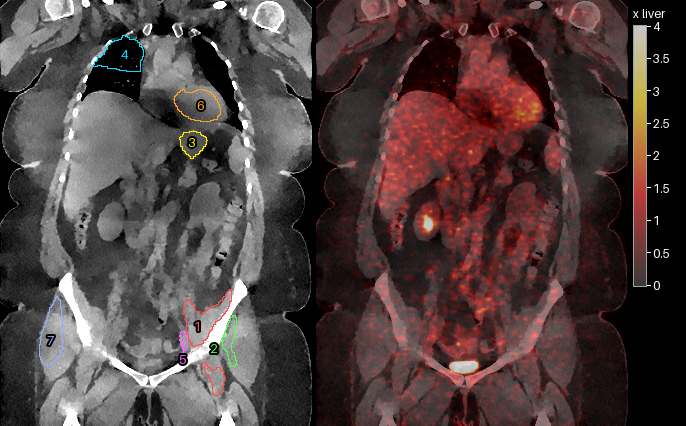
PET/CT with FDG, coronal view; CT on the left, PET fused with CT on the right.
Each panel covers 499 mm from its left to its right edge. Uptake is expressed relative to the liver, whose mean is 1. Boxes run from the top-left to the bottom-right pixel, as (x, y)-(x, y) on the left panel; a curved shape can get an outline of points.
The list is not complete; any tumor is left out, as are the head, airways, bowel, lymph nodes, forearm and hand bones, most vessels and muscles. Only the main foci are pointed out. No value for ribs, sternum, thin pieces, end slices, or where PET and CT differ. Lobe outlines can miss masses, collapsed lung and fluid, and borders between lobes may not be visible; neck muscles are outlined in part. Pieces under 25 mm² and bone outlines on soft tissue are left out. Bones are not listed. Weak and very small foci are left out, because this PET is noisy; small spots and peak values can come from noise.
The plane lies in the middle of the trunk.
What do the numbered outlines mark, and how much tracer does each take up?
1: left iliopsoas, mean uptake 0.3 times the liver's
2: left gluteus minimus, mean uptake 0.3 times the liver's
3: stomach, mean uptake 0.7 times the liver's
4: right upper lobe, mean uptake 0.2 times the liver's
5: left external iliac or femoral vein, mean uptake 1.1 times the liver's
6: left ventricle, mean uptake 1.4 times the liver's
7: right gluteus medius, mean uptake 0.3 times the liver's
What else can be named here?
Urinary bladder: (133, 357)-(162, 371); peak above 4 times the liver's mean, the top of the scale
Right kidney: (97, 201)-(121, 239); mean uptake 1.9 times the liver's
Liver: (63, 90)-(181, 218); here 1.0 times the whole liver's mean
Right middle lobe: (82, 66)-(139, 99); mean uptake 0.3 times the liver's
Left upper lobe: outline (194, 35) (200, 35) (202, 39) (209, 42) (217, 55) (224, 61) (233, 87) (232, 95) (237, 102) (237, 118) (242, 128) (238, 128) (231, 123) (233, 110) (226, 103) (221, 91) (208, 79) (205, 70) (197, 60) (196, 46) (193, 41); mean uptake 0.2 times the liver's
Pancreas: (135, 177)-(153, 201) and (182, 162)-(195, 186); mean uptake 0.7 times the liver's
Spleen: (228, 136)-(242, 170); mean uptake 0.9 times the liver's
Myocardium: outline (188, 81) (201, 82) (217, 90) (226, 107) (224, 119) (210, 126) (192, 126) (183, 123) (177, 118) (172, 108) (173, 104) (183, 116) (194, 121) (210, 122) (217, 120) (221, 114) (221, 107) (216, 96) (204, 88) (186, 91) (185, 86); mean uptake 1.3 times the liver's
Right atrium: (141, 77)-(160, 111); mean uptake 0.9 times the liver's
Aorta: (154, 41)-(177, 89) and (155, 224)-(167, 248); mean uptake 0.9 times the liver's
Left external iliac artery: (178, 322)-(185, 331)
Left common iliac artery: (158, 256)-(162, 265)
Right iliac artery: (141, 255)-(156, 276) and (112, 315)-(120, 328)
Right external iliac or femoral vein: (110, 326)-(120, 345); mean uptake 1.3 times the liver's
Portal and splenic vein: outline (137, 151) (140, 152) (143, 163) (153, 175) (153, 183) (140, 168) (136, 159) and (178, 177)-(182, 184)
Pulmonary artery: (172, 54)-(190, 76); mean uptake 0.9 times the liver's
Left gluteus medius: (233, 297)-(256, 365); mean uptake 0.3 times the liver's
Right gluteus minimus: (63, 304)-(76, 346); mean uptake 0.3 times the liver's
Right iliopsoas: outline (116, 286) (118, 287) (117, 299) (112, 305) (111, 330) (109, 331) (107, 345) (105, 348) (100, 349) (94, 358) (92, 337) (82, 312) (77, 306) (75, 289) (79, 289) (90, 304) (97, 307) (103, 315) (107, 316) (110, 310) (108, 300) (112, 292) (115, 291) and (77, 361)-(93, 389); mean uptake 0.3 times the liver's
Increased uptake in or close to the right kidney lies at (106, 215)-(118, 231); peak above 4 times the liver's mean, the top of the scale.